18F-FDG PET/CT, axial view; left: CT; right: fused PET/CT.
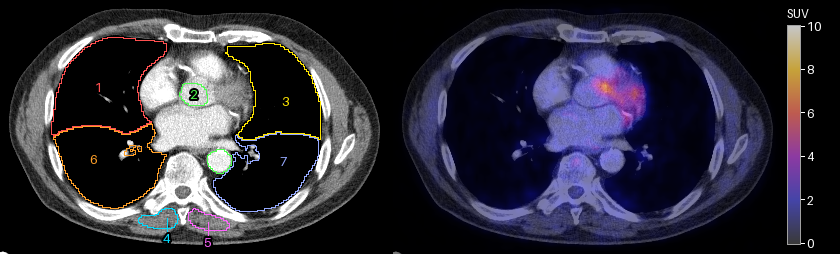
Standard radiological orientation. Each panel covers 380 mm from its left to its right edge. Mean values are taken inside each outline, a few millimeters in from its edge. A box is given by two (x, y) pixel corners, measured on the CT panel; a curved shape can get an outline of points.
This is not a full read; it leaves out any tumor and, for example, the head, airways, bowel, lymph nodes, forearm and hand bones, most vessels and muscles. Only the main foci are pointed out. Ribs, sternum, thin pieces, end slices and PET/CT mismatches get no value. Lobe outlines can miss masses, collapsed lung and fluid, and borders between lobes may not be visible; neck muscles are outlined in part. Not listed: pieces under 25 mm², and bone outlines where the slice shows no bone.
Chest.
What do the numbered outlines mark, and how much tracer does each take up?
1: right middle lobe, SUVmean about 0.4
2: aorta, SUVmean about 1.8
3: left upper lobe, SUVmean about 0.4
4: right deep back muscles, SUVmean about 1.0
5: left deep back muscles, SUVmean about 0.9
6: right lower lobe, SUVmean about 0.5
7: left lower lobe, SUVmean about 0.5
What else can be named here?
Myocardium: (210, 72)-(252, 114); SUVmean about 3.9
Left atrium: (158, 104)-(229, 145); SUVmean about 1.7
Right atrium: (138, 63)-(177, 110); SUVmean about 1.4
Left ventricle: (208, 89)-(217, 102)
Right ventricle: (173, 51)-(229, 80); SUVmean about 1.6
Left scapula: (335, 135)-(353, 162)
Sternum: (179, 28)-(212, 42)
Vertebrae (parts of two levels): (150, 152)-(207, 213) and (178, 208)-(187, 222); SUVmean about 1.7
Right ribs: (58, 38)-(90, 68) and (45, 91)-(52, 125) and (48, 144)-(61, 179) and (145, 181)-(164, 207) and (79, 203)-(140, 219)
Left ribs: (257, 34)-(271, 42) and (312, 72)-(329, 119) and (316, 140)-(329, 179) and outline (203, 179) (223, 204) (238, 212) (244, 219) (232, 219) (216, 213) (199, 191) and outline (302, 191) (306, 191) (306, 196) (292, 210) (283, 216) (272, 219) (279, 213) (281, 206)